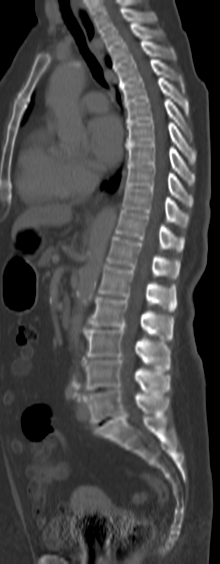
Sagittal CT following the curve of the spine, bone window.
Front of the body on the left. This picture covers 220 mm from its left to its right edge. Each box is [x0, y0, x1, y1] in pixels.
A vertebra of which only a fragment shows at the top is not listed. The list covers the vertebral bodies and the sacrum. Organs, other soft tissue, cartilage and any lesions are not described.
C7 at [87, 0, 103, 13] (cut by the top edge). The T1 vertebra is at [96, 15, 109, 29]. T2 at [104, 31, 119, 44]. T3 at [110, 48, 129, 64]. The T4 vertebra is at [117, 64, 138, 83]. T5 at [122, 82, 145, 101]. The T6 vertebra is at [126, 102, 152, 122]. The T7 vertebra is at [128, 123, 154, 143]. T8 at [128, 144, 154, 164]. The T9 vertebra is at [128, 165, 154, 185]. The T10 vertebra is at [123, 189, 153, 209]. T11: [117, 213, 147, 236]. The T12 vertebra is at [109, 238, 141, 265]. L1 at [101, 269, 131, 296]. The L2 vertebra is at [92, 300, 126, 326]. L3 at [88, 330, 121, 356]. L4 at [87, 360, 119, 388]. The L5 vertebra is at [87, 390, 122, 421]. Sacrum and coccyx: [93, 414, 184, 554].